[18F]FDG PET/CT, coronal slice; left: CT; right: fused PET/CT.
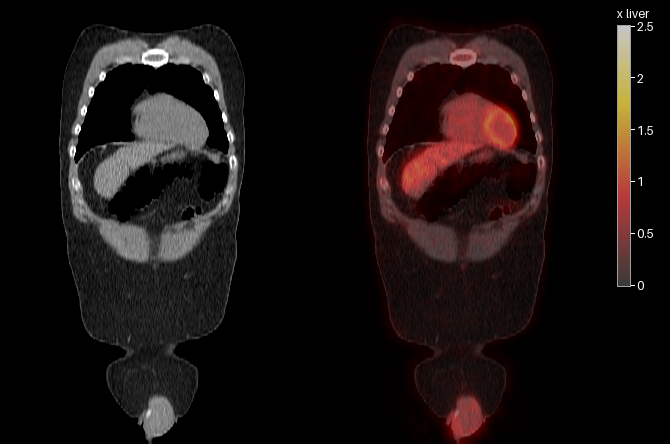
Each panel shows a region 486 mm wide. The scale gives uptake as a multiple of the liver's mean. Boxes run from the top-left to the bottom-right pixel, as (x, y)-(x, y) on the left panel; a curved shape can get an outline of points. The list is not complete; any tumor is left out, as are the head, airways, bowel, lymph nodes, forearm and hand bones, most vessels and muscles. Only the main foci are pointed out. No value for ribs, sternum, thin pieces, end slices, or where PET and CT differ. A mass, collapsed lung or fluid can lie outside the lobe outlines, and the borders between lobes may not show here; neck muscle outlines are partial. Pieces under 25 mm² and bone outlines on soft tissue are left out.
The plane lies in the front part of the trunk.
| Structure | Location | Uptake |
|---|---|---|
| liver | (93, 144)-(169, 196) | here 0.8 times the whole liver's mean |
| right middle lobe | (75, 91)-(139, 158) | mean uptake 0.2 times the liver's |
| left upper lobe | outline (167, 63) (173, 63) (174, 66) (189, 66) (190, 69) (196, 69) (197, 72) (200, 72) (203, 83) (206, 84) (207, 88) (211, 88) (214, 99) (219, 106) (222, 127) (228, 141) (227, 149) (220, 149) (219, 146) (211, 146) (210, 143) (207, 143) (212, 138) (219, 138) (220, 131) (211, 130) (210, 133) (207, 119) (201, 115) (199, 108) (191, 105) (182, 96) (175, 96) (169, 90) (164, 90) (163, 87) (160, 87) (159, 90) (157, 87) (156, 90) (149, 90) (149, 84) (155, 72) (160, 66) (166, 66) | mean uptake 0.2 times the liver's |
| right upper lobe | (92, 63)-(153, 99) | mean uptake 0.2 times the liver's |
| stomach | (160, 150)-(187, 165) | - |
| myocardium | outline (186, 106) (188, 109) (195, 109) (195, 112) (200, 113) (206, 122) (209, 133) (202, 146) (188, 146) (187, 143) (182, 143) (175, 133) (174, 119) | - |
| left ventricle | (182, 116)-(203, 143) | mean uptake 0.8 times the liver's |
| right ventricle | (136, 94)-(185, 143) | mean uptake 0.7 times the liver's |
| sternum | (142, 47)-(167, 65) | - |
| right ribs | (100, 72)-(104, 80) and (89, 88)-(93, 96) and (81, 106)-(85, 115) and (75, 125)-(80, 133) and (70, 147)-(74, 155) and (73, 178)-(79, 187) | - |
| left ribs | (203, 75)-(209, 83) and (214, 91)-(218, 99) and (223, 113)-(226, 121) and (228, 131)-(232, 140) and (230, 156)-(236, 168) | - |